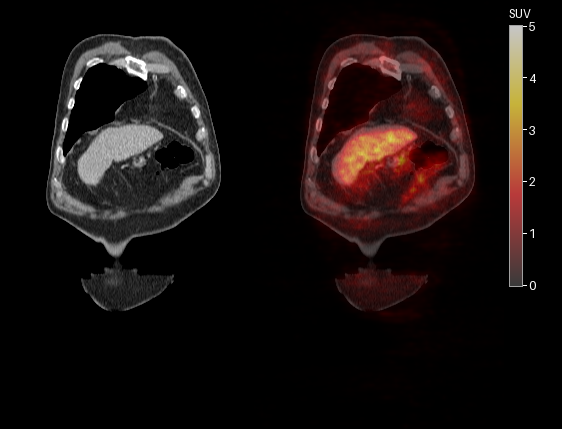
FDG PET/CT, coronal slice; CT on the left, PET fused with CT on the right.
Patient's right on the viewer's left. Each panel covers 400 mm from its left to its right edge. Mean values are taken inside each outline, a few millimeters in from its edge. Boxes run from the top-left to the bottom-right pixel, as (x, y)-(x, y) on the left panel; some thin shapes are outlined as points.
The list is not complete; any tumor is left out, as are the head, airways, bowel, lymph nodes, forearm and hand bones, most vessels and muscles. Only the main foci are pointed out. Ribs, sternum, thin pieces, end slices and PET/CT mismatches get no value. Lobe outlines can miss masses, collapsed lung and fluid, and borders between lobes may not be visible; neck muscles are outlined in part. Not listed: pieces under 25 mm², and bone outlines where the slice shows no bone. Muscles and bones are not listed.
The plane lies in the front part of the trunk.
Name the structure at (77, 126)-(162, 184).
Liver, SUVmean about 2.3.
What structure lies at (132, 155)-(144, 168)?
Stomach.
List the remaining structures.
Right upper lobe: (77, 66)-(141, 93); SUVmean about 0.3, well below the liver
Right lower lobe: (63, 144)-(72, 154)
Right middle lobe: outline (142, 82) (145, 84) (144, 89) (136, 95) (125, 98) (113, 112) (110, 121) (102, 123) (95, 128) (84, 130) (73, 143) (64, 145) (72, 111) (76, 104) (76, 94) (108, 94) (125, 86) (141, 84); SUVmean about 0.3, well below the liver